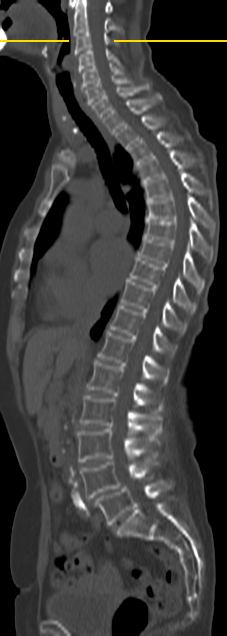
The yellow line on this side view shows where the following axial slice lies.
The line runs through the body of C3.
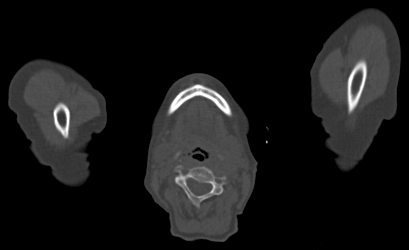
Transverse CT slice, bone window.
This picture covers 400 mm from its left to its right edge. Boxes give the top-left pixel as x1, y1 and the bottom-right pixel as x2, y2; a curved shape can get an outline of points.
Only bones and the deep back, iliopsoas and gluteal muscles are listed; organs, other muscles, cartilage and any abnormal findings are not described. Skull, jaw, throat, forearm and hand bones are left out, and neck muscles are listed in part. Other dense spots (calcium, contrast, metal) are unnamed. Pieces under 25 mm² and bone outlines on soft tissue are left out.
[{"structure": "C3 vertebra", "location": "x1=175 y1=165 x2=226 y2=207"}, {"structure": "left humerus", "location": "x1=347 y1=58 x2=366 y2=112"}, {"structure": "right humerus", "location": "x1=53 y1=101 x2=69 y2=138"}]